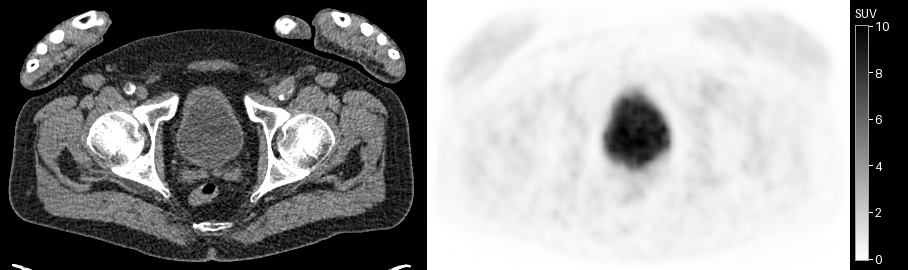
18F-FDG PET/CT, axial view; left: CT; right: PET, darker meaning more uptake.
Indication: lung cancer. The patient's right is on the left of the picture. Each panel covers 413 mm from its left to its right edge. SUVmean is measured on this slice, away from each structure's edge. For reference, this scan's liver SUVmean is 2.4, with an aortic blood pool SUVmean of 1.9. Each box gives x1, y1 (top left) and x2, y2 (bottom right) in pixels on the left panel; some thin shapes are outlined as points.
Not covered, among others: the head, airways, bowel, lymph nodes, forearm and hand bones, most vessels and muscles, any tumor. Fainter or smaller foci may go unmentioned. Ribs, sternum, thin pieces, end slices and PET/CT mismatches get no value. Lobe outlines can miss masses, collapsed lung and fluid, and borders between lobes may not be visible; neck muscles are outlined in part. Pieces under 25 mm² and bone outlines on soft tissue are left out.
The slice passes through the pelvis.
On this slice:
- Bladder: x1=177 y1=87 x2=242 y2=164; peak above the display maximum of SUV 10
- Left external iliac or femoral artery: x1=279 y1=81 x2=293 y2=98
- Right external iliac or femoral artery: x1=123 y1=84 x2=135 y2=93
- Left external iliac or femoral vein: x1=270 y1=85 x2=281 y2=98
- Right external iliac or femoral vein: x1=136 y1=85 x2=147 y2=98
- Left gluteus maximus: x1=236 y1=181 x2=381 y2=241; mean SUV 0.6
- Right gluteus maximus: x1=42 y1=184 x2=187 y2=243; mean SUV 0.7
- Left gluteus medius: x1=339 y1=124 x2=380 y2=187; mean SUV 0.8
- Right gluteus medius: x1=36 y1=124 x2=76 y2=186; mean SUV 0.9
- Left gluteus minimus: outline 347,113 353,114 355,140 344,160 328,172 328,165 344,137; mean SUV 0.9
- Right gluteus minimus: x1=68 y1=141 x2=93 y2=169
- Left iliopsoas muscle: x1=294 y1=87 x2=327 y2=110; mean SUV 0.8
- Right iliopsoas muscle: x1=97 y1=88 x2=124 y2=106; mean SUV 0.9
- Left pelvic bone around the acetabulum: outline 245,96 257,104 281,108 289,113 289,121 273,133 273,147 279,156 281,153 288,161 309,171 298,180 267,190 256,200 253,195 267,173 268,147 264,130 248,115; mean SUV 1.2
- Right pelvic bone around the acetabulum: outline 173,96 178,96 175,113 156,128 153,148 156,177 166,188 162,194 147,184 122,177 113,168 135,158 142,136 147,135 147,127 136,118 134,120 133,111 142,105 159,104; mean SUV 1.0
- Coccyx or lowest sacrum: x1=196 y1=222 x2=230 y2=230
- Left femur: x1=278 y1=113 x2=335 y2=169; mean SUV 0.7
- Right femur: x1=86 y1=111 x2=143 y2=165; mean SUV 0.7